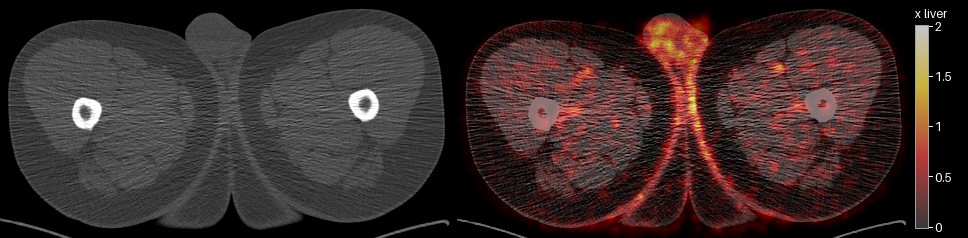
[18F]FDG PET/CT, axial view (bone window); CT on the left, PET fused with CT on the right.
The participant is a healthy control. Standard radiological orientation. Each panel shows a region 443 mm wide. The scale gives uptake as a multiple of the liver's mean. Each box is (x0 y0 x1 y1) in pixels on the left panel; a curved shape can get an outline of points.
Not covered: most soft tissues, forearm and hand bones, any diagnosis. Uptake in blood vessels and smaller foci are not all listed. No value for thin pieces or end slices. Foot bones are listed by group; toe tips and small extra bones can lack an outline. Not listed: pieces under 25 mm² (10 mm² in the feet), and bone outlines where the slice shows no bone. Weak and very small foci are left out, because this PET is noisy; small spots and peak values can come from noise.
Thigh level.
Structures:
- Left femur: (347 88 379 121); mean uptake 0.2 times the liver's
- Right femur: (71 97 102 130); mean uptake 0.2 times the liver's
An area of increased uptake lies between the thighs, covering (189 20 251 132); peak uptake 1.7 times the liver's mean.